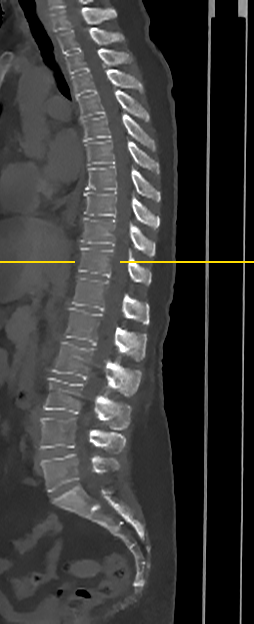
The yellow line on this side view shows where the following axial slice lies.
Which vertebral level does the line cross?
The line runs through the body of T11.
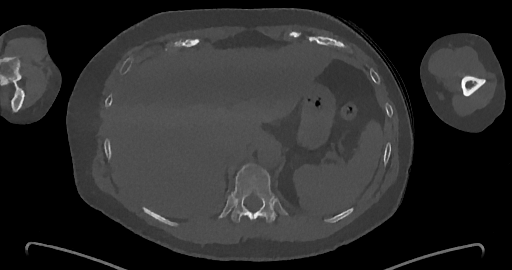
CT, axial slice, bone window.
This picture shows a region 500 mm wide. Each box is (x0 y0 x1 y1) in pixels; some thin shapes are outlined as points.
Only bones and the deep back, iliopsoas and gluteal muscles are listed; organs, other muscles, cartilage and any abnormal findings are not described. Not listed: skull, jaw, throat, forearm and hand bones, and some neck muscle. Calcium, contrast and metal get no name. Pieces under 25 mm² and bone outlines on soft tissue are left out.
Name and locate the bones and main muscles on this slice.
| Structure | Location |
|---|---|
| T11 vertebra | (231 163 276 222) |
| left 7th rib | (369 68 379 83) |
| left 8th rib | (386 103 393 116) |
| left 9th rib | (385 143 390 165) |
| left 10th rib | (324 208 353 222) |
| left 11th rib | (273 199 288 214) |
| right 7th rib | (120 57 131 73) |
| right 8th rib | (106 94 111 105) |
| right 9th rib | (104 138 110 157) |
| right 10th rib | (141 206 176 225) |
| right 11th rib | (218 199 233 217) |
| left humerus | (462 74 486 96) |
| right humerus | (0 56 25 112) |
| left deep back muscles | (257 218 320 240) |
| right deep back muscles | (192 220 250 240) |